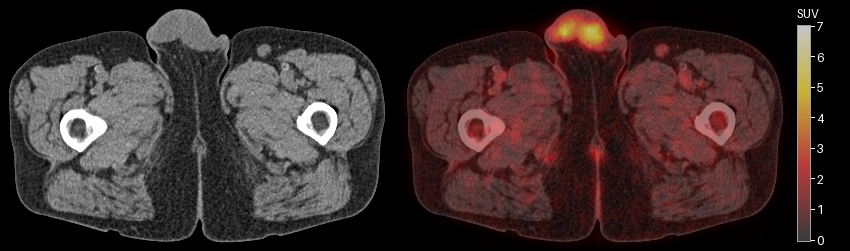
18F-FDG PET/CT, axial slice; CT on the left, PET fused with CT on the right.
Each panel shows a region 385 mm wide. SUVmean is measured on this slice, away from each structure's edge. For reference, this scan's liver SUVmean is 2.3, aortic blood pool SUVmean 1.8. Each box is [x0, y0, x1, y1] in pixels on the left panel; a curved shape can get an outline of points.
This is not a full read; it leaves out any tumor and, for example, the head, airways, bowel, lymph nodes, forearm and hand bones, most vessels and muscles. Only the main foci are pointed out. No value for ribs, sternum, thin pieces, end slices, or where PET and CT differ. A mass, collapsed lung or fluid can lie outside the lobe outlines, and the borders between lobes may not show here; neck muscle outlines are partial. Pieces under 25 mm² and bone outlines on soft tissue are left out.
Upper thighs.
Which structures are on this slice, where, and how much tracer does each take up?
[{"structure": "left gluteus maximus", "location": "[259, 163, 345, 217]", "uptake": "mean SUV 0.8"}, {"structure": "right gluteus maximus", "location": "[51, 170, 148, 217]", "uptake": "mean SUV 0.7"}, {"structure": "left femur", "location": "[296, 102, 337, 144]", "uptake": "mean SUV 1.4"}, {"structure": "right femur", "location": "[60, 109, 106, 151]", "uptake": "mean SUV 1.5"}]
A focus of increased uptake lies in the region below the hip bones, right of the midline, at [161, 24, 174, 36]; SUV up to 5.6 here. A focus of increased uptake lies in the region below the hip bones, near the midline, at [184, 25, 204, 41]; SUV up to 5.6 here.